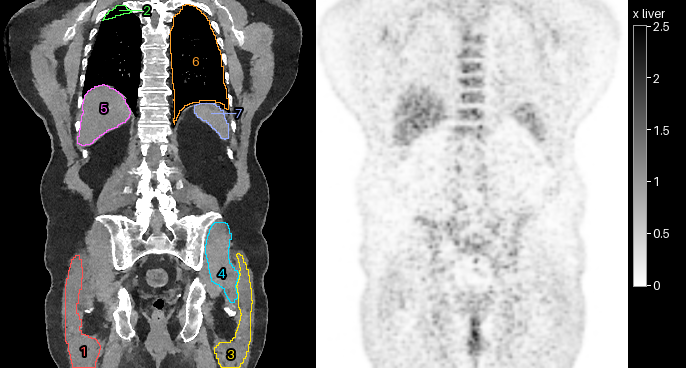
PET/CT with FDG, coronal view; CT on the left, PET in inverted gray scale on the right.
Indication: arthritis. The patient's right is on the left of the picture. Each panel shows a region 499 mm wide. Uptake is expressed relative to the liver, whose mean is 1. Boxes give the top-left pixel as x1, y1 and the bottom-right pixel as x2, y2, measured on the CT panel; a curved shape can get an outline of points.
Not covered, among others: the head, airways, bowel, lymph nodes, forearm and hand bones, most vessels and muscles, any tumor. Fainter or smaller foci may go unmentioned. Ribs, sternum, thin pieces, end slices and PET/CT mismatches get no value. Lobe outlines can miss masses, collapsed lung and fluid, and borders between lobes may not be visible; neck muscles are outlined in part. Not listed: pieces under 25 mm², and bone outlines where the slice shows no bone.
The plane lies in the back part of the trunk.
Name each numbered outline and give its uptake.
1: right gluteus maximus, mean uptake 0.3 times the liver's
2: right upper lobe
3: left gluteus maximus, mean uptake 0.3 times the liver's
4: left gluteus medius, mean uptake 0.2 times the liver's
5: liver, here 0.9 times the whole liver's mean
6: left lower lobe, mean uptake 0.2 times the liver's
7: spleen, mean uptake 0.8 times the liver's
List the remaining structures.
Right lower lobe: x1=83 y1=13 x2=140 y2=113; mean uptake 0.3 times the liver's
Right deep back muscles: x1=136 y1=0 x2=147 y2=0
Right gluteus medius: x1=83 y1=222 x2=111 y2=296; mean uptake 0.3 times the liver's
Left gluteus minimus: x1=207 y1=283 x2=213 y2=288
Right psoas: x1=130 y1=146 x2=135 y2=164
Left hip bone: x1=180 y1=277 x2=205 y2=341; mean uptake 0.5 times the liver's
Left ilium: x1=187 y1=212 x2=221 y2=271; mean uptake 0.6 times the liver's
Right ilium: x1=95 y1=214 x2=128 y2=269; mean uptake 0.6 times the liver's
Right hip bone: x1=113 y1=287 x2=134 y2=339; mean uptake 0.5 times the liver's
Sacrum: x1=121 y1=215 x2=193 y2=264; mean uptake 0.5 times the liver's
Left femur: x1=226 y1=307 x2=234 y2=314
Left scapula: outline 215,0 228,9 234,27 242,31 242,43 240,44 236,38 232,28 232,21 229,18 229,13 223,7 217,4
Right scapula: outline 93,1 94,3 92,7 84,12 81,18 77,20 77,23 74,26 74,33 71,37 66,39 63,38 67,28 76,22 80,13
Vertebrae (parts of 14 levels): x1=147 y1=0 x2=159 y2=2 and x1=135 y1=0 x2=173 y2=12 and x1=144 y1=10 x2=164 y2=30 and x1=142 y1=31 x2=167 y2=45 and x1=141 y1=46 x2=167 y2=60 and x1=142 y1=61 x2=167 y2=73 and x1=140 y1=75 x2=168 y2=88 and x1=138 y1=90 x2=167 y2=104 and x1=138 y1=106 x2=168 y2=120 and x1=138 y1=124 x2=168 y2=139 and x1=141 y1=144 x2=146 y2=154 and x1=161 y1=144 x2=165 y2=154 and outline 143,159 146,164 146,168 148,169 146,187 145,181 141,177 141,173 129,172 133,168 137,168 and outline 161,160 164,161 166,166 169,166 170,168 173,166 176,170 174,172 163,174 160,188 157,170 and x1=164 y1=178 x2=170 y2=191 and x1=138 y1=180 x2=153 y2=209 and x1=175 y1=180 x2=181 y2=188 and x1=124 y1=187 x2=130 y2=192 and x1=155 y1=189 x2=167 y2=207 and outline 170,197 173,198 174,207 177,209 177,211 175,211 174,208 171,207 171,214 165,217 165,215 161,213 159,208 165,210 167,209 171,201 and x1=135 y1=199 x2=151 y2=219; mean uptake 1.0 times the liver's
Right ribs: x1=124 y1=1 x2=135 y2=12 and x1=96 y1=11 x2=105 y2=22 and x1=140 y1=15 x2=143 y2=23 and x1=89 y1=30 x2=95 y2=39 and x1=84 y1=45 x2=90 y2=55 and x1=82 y1=59 x2=86 y2=69 and x1=80 y1=75 x2=83 y2=85 and x1=77 y1=98 x2=81 y2=108 and x1=75 y1=121 x2=79 y2=130 and x1=82 y1=150 x2=86 y2=157
Left ribs: outline 174,0 189,0 189,2 190,3 193,3 194,4 203,4 206,6 207,8 208,8 210,11 211,15 210,14 208,14 208,13 206,12 205,10 199,7 197,7 196,5 192,3 185,3 181,5 178,5 177,7 173,8 173,3 174,2 and x1=166 y1=15 x2=171 y2=22 and x1=211 y1=21 x2=218 y2=33 and x1=166 y1=29 x2=168 y2=34 and x1=218 y1=38 x2=222 y2=48 and x1=222 y1=54 x2=225 y2=64 and x1=225 y1=73 x2=228 y2=83 and x1=228 y1=94 x2=231 y2=105 and x1=232 y1=121 x2=234 y2=130 and x1=228 y1=149 x2=231 y2=158